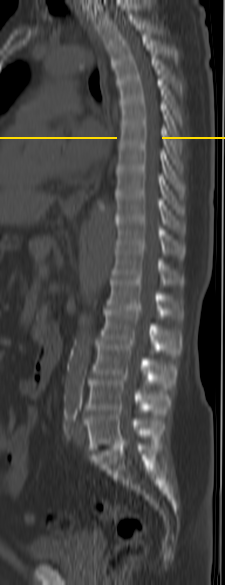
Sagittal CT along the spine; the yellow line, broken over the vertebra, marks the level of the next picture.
The line runs through the body of T7.
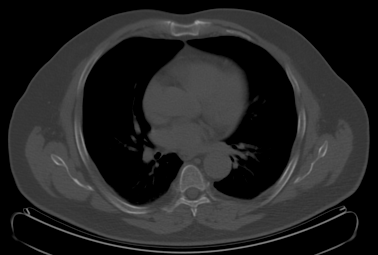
CT, axial slice, bone window.
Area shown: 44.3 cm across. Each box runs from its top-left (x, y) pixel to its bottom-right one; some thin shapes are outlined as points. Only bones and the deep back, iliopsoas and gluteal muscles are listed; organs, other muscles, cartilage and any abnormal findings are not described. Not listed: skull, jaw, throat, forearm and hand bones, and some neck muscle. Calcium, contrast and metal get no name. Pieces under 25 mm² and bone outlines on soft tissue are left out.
[{"structure": "part of T6", "location": "(191, 208) to (196, 215)"}, {"structure": "T7 vertebra", "location": "(179, 165) to (204, 191) and (165, 197) to (209, 211)"}, {"structure": "left 5th rib", "location": "(287, 68) to (299, 92)"}, {"structure": "left 6th rib", "location": "(297, 113) to (305, 137)"}, {"structure": "left 7th rib", "location": "outline (297, 158) (293, 170) (280, 190) (271, 199) (262, 204) (274, 193) (278, 182) (290, 162)"}, {"structure": "left 8th rib", "location": "(206, 185) to (215, 198)"}, {"structure": "right 5th rib", "location": "(78, 54) to (98, 89)"}, {"structure": "right 6th rib", "location": "(75, 125) to (87, 162)"}, {"structure": "right 7th rib", "location": "(112, 197) to (147, 213)"}, {"structure": "sternum", "location": "(171, 22) to (197, 36)"}, {"structure": "left scapula", "location": "(295, 142) to (327, 182)"}, {"structure": "right scapula", "location": "(51, 155) to (91, 189)"}, {"structure": "left deep back muscles", "location": "(198, 206) to (232, 222)"}, {"structure": "right deep back muscles", "location": "(156, 206) to (190, 226)"}]